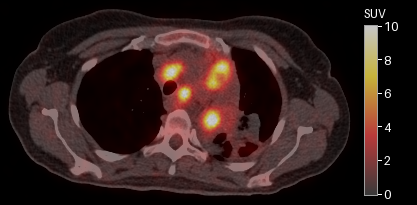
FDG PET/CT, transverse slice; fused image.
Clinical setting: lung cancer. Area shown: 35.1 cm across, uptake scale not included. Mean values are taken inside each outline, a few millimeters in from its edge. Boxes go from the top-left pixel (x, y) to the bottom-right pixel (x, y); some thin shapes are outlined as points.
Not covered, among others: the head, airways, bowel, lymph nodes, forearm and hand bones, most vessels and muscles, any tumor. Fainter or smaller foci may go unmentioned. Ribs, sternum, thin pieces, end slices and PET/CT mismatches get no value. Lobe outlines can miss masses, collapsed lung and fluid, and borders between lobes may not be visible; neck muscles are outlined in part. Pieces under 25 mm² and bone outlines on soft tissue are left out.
Thoracic level.
Structures:
- Left upper lobe: (234, 50) to (279, 141) and (211, 133) to (233, 156) and (232, 137) to (257, 157); SUVmean 0.5
- Right upper lobe: (78, 51) to (165, 152); SUVmean 0.4
- Aorta: (203, 74) to (233, 107)
- Left deep back muscles: (177, 157) to (205, 176); SUVmean 0.9
- Right deep back muscles: (140, 154) to (168, 172); SUVmean 0.7
- Left scapula: outline (300, 126) (310, 127) (311, 131) (300, 137) (295, 150) (270, 173) (270, 183) (249, 184) (251, 177) (277, 165) (293, 148)
- Right scapula: outline (43, 109) (57, 111) (57, 126) (61, 136) (76, 154) (99, 167) (100, 176) (91, 170) (78, 174) (71, 171) (73, 156) (57, 135) (54, 121) (42, 112); SUVmean 0.9
- Sternum: (156, 30) to (210, 47)
- Vertebrae (parts of two levels): (168, 110) to (190, 126) and outline (166, 122) (180, 130) (188, 128) (188, 143) (202, 153) (204, 161) (197, 160) (190, 153) (183, 153) (174, 160) (160, 150) (145, 155) (146, 148) (165, 139) and (169, 165) to (174, 173)
- Right ribs: (121, 37) to (142, 50) and (81, 60) to (96, 72) and (72, 107) to (79, 127) and (157, 127) to (163, 138) and (97, 151) to (127, 160)
- Left ribs: (217, 39) to (229, 53) and (255, 48) to (274, 73) and (271, 120) to (284, 144) and (190, 130) to (200, 147) and (226, 164) to (251, 170)
There is a focus of increased uptake in the chest, left of the midline, next to the aorta (peak above SUV 10, the top of the scale), at (199, 108) to (232, 134). A focus of increased uptake lies in the chest, near the midline, next to the spine, at (174, 83) to (192, 109); peak above SUV 10, the top of the scale. There is a focus of increased uptake in the chest, near the midline, next to the right upper lobe (peak above SUV 10, the top of the scale), at (158, 60) to (185, 83). A focus of increased uptake lies in the chest, left of the midline, next to the aorta and the left upper lobe, at (203, 52) to (233, 89); peak above SUV 10, the top of the scale.